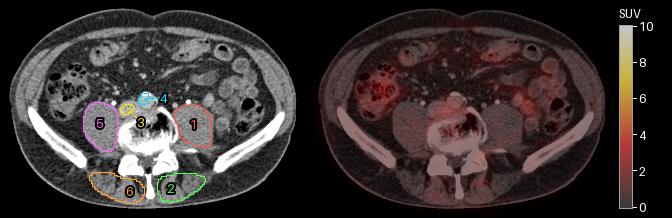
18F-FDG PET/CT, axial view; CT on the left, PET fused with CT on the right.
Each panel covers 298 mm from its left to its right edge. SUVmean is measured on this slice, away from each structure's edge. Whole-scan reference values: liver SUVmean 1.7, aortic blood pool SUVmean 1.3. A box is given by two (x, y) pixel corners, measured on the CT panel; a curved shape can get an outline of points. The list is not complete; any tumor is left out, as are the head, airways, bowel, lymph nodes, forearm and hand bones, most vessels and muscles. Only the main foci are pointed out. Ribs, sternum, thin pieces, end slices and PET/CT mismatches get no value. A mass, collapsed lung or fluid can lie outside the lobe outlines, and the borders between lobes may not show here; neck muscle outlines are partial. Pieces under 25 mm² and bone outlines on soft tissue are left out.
Lower abdomen, at the iliac crests.
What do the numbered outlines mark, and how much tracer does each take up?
1: left psoas, SUVmean about 0.6
2: left deep back muscles, SUVmean about 0.7
3: right common iliac vein
4: right common iliac artery
5: right psoas, SUVmean about 0.8
6: right deep back muscles, SUVmean about 0.6
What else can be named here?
Left common iliac artery: (149, 95)-(156, 103)
Left ilium: outline (280, 112) (284, 112) (284, 118) (273, 137) (245, 152) (222, 171) (214, 171) (218, 156) (253, 138); SUVmean about 0.9
Right ilium: outline (28, 107) (34, 108) (58, 138) (87, 159) (84, 167) (75, 164) (38, 134) (29, 118); SUVmean about 1.0
Vertebrae (parts of two levels): (158, 107)-(170, 117) and (120, 127)-(125, 137) and (145, 142)-(164, 151) and (158, 147)-(177, 169) and (185, 148)-(196, 152) and (118, 155)-(137, 175) and (154, 162)-(171, 174) and (125, 164)-(142, 174) and (146, 175)-(153, 197); SUVmean about 1.0